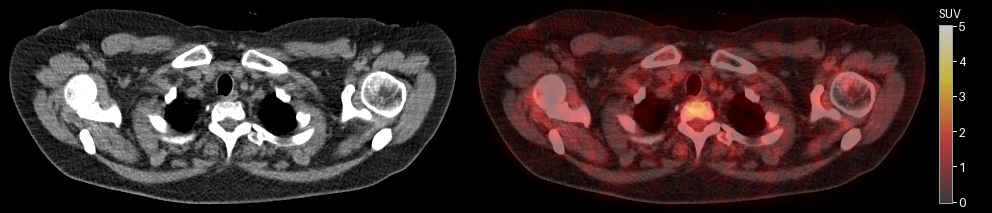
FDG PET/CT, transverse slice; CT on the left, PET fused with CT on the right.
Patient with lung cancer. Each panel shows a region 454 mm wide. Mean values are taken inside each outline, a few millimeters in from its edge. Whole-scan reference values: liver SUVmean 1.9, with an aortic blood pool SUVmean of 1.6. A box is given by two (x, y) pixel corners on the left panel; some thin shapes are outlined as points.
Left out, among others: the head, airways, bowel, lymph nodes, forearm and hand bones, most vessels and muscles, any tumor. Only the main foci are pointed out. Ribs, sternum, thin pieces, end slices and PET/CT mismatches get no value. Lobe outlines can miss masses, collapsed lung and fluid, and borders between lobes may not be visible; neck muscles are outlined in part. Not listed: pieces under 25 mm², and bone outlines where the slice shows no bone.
Level of the thoracic inlet.
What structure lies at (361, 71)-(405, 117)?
Left humerus, mean SUV 0.8.
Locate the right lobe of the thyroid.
At (206, 64)-(224, 78).
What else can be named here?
Upper lobe of the right lung: (167, 99)-(195, 130)
Upper lobe of the left lung: (261, 98)-(294, 132)
Left ribs: (276, 90)-(289, 101) and (296, 113)-(309, 126) and (251, 124)-(277, 143) and (282, 130)-(312, 146)
Left scapula: (340, 86)-(376, 122) and (372, 128)-(391, 149); mean SUV 0.9
Right paraspinal muscles: (193, 136)-(223, 161); mean SUV 1.1
Left paraspinal muscles: (235, 139)-(264, 163); mean SUV 0.8
Left lobe of the thyroid: (225, 64)-(243, 78)
Right ribs: (165, 88)-(175, 103) and (151, 116)-(166, 130) and (172, 137)-(191, 143)
Left clavicle: (243, 50)-(288, 74); mean SUV 0.6
Right scapula: (75, 100)-(120, 127) and (79, 128)-(95, 153); mean SUV 1.2
Right humerus: (64, 74)-(97, 110); mean SUV 0.8
Right clavicle: (171, 46)-(210, 68); mean SUV 1.1
Vertebrae (parts of two levels): (208, 102)-(249, 158) and (239, 124)-(247, 127) and (248, 131)-(261, 144); mean SUV 2.5